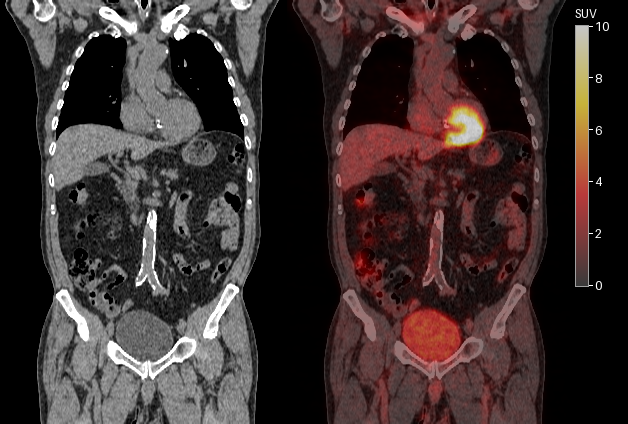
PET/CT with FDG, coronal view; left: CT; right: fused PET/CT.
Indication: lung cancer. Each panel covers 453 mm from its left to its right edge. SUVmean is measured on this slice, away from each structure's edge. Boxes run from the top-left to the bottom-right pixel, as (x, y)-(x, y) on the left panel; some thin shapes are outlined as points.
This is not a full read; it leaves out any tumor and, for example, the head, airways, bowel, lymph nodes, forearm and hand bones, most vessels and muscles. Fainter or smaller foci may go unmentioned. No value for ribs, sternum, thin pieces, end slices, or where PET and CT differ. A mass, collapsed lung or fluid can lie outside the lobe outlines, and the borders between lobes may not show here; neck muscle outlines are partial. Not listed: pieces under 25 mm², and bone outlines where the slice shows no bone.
The plane lies in the middle of the trunk.
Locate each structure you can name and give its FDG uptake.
| Structure | Location | Uptake |
|---|---|---|
| urinary bladder | (116, 319)-(172, 361) | peak SUV 4.7 in this picture |
| gallbladder | (83, 161)-(106, 175) | SUVmean 1.4 |
| liver | (52, 124)-(168, 190) | SUVmean 2.2 |
| left lower lobe | (205, 118)-(242, 138) | SUVmean 0.2 |
| right lower lobe | outline (79, 120) (90, 120) (91, 122) (95, 123) (75, 123) (74, 125) (69, 125) (68, 127) (63, 128) (57, 134) (57, 126) (59, 125) (59, 122) (78, 122) | - |
| right middle lobe | (59, 84)-(121, 128) | SUVmean 0.4 |
| left upper lobe | (169, 34)-(237, 123) | SUVmean 0.2 |
| right upper lobe | (69, 36)-(125, 85) | SUVmean 0.2 |
| pancreas | (120, 173)-(137, 207) and (162, 169)-(178, 179) | SUVmean 1.0 |
| stomach | (181, 137)-(215, 164) | SUVmean 1.4; within 1 cm of its outline or inside it: peak above SUV 10, the top of the scale |
| myocardium | outline (171, 98) (190, 99) (201, 116) (201, 125) (197, 132) (184, 140) (167, 138) (157, 128) (157, 120) (159, 125) (166, 129) (168, 133) (175, 133) (176, 135) (188, 133) (195, 127) (195, 114) (191, 107) (182, 102) (171, 104) (168, 102) (168, 99) | SUVmean 4.7 |
| right atrium | (120, 94)-(152, 132) | SUVmean 2.1 |
| left ventricle | (155, 101)-(194, 134) | SUVmean 7.8 |
| aorta | (135, 45)-(166, 110) and (141, 210)-(155, 269) and (152, 199)-(155, 203) | SUVmean 1.5 |
| left iliac artery | (148, 268)-(167, 294) and (179, 319)-(185, 325) | SUVmean 1.0 |
| right common iliac artery | (135, 270)-(147, 284) | SUVmean 1.4 |
| right iliac artery | (106, 321)-(112, 329) | - |
| left iliac vein | (177, 325)-(183, 335) | - |
| right iliac vein | (108, 325)-(113, 337) | - |
| portal and splenic vein | (126, 165)-(139, 179) and (116, 150)-(122, 157) and (165, 180)-(168, 183) | - |
| pulmonary artery | (154, 71)-(170, 91) | SUVmean 1.2 |
| left gluteus medius | (229, 311)-(243, 339) | SUVmean 0.9 |
| left gluteus minimus | (221, 302)-(235, 344) | SUVmean 0.8 |
| right gluteus minimus | (59, 311)-(70, 335) | SUVmean 0.8 |
| left iliopsoas | outline (220, 291) (222, 291) (222, 294) (219, 303) (211, 314) (206, 317) (199, 339) (191, 337) (186, 329) (189, 315) (209, 302) and (198, 358)-(220, 378) | SUVmean 0.8 |
| right iliopsoas | (73, 304)-(105, 380) | SUVmean 0.8 |
| left hip bone | outline (184, 336) (194, 340) (192, 354) (184, 357) (181, 361) (172, 361) (151, 378) (148, 374) (148, 362) (166, 355) (175, 343) | SUVmean 1.4 |
| left ilium | outline (227, 283) (235, 285) (237, 292) (221, 313) (217, 321) (215, 335) (213, 337) (204, 337) (207, 321) (219, 305) | SUVmean 0.9 |
| right pubic bone | outline (109, 341) (115, 343) (122, 351) (138, 362) (145, 362) (145, 369) (147, 370) (144, 378) (130, 367) (123, 363) (116, 363) (112, 359) (108, 350) | SUVmean 1.4 |
| right ilium | outline (61, 289) (66, 289) (74, 309) (86, 323) (86, 340) (81, 337) (76, 321) (66, 312) (57, 299) (56, 295) | SUVmean 1.0 |
| left clavicle | (161, 4)-(188, 33) | SUVmean 1.0 |
| right clavicle | outline (100, 8) (112, 9) (122, 21) (134, 23) (135, 29) (133, 33) (128, 33) (123, 25) (103, 18) (99, 12) | SUVmean 1.9 |
| left humerus | (231, 0)-(250, 8) | SUVmean 0.8 |
| right humerus | (33, 0)-(54, 22) | SUVmean 0.6 |
| right ribs | (104, 23)-(119, 37) and (89, 32)-(98, 38) and (76, 47)-(83, 57) and (66, 66)-(72, 74) and (62, 83)-(68, 91) and (57, 99)-(62, 108) and (52, 118)-(58, 128) and (49, 143)-(55, 155) and (49, 174)-(53, 185) and (51, 204)-(53, 207) | - |
| left ribs | (174, 24)-(188, 40) and (198, 30)-(206, 35) and (214, 43)-(221, 52) and (224, 60)-(230, 68) and (227, 77)-(233, 87) and (233, 98)-(239, 106) and (240, 114)-(246, 125) and (244, 137)-(250, 147) and (248, 169)-(251, 181) and (247, 199)-(250, 202) | - |
Increased uptake in or close to the urinary bladder lies at (122, 313)-(144, 335), (127, 325)-(161, 344) and (162, 334)-(167, 344); highest among them: peak SUV 4.7 in this picture.